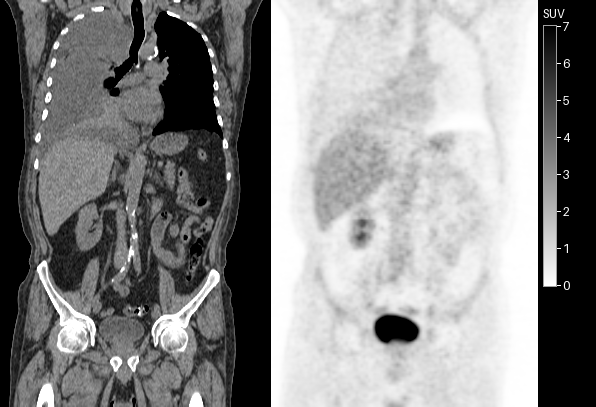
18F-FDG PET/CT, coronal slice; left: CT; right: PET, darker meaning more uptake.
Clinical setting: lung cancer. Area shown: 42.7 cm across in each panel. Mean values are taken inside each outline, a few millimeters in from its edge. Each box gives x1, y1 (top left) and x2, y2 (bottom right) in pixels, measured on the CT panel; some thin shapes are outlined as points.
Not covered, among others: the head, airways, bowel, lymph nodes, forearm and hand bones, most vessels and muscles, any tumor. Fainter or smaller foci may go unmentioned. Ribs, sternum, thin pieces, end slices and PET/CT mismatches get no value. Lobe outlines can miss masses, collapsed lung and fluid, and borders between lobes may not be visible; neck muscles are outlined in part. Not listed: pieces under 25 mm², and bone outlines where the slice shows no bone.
The plane lies in the middle of the trunk.
| Structure | Location | Uptake |
|---|---|---|
| left adrenal gland | x1=149 y1=169 x2=162 y2=183 | - |
| right adrenal gland | x1=109 y1=161 x2=116 y2=181 | - |
| urinary bladder | x1=99 y1=317 x2=143 y2=340 | peak above SUV 7, the top of the scale |
| right kidney | x1=75 y1=203 x2=101 y2=250 | SUVmean 2.5, similar to the liver |
| liver | x1=38 y1=133 x2=116 y2=235 | SUVmean 2.3 |
| left lower lobe | x1=152 y1=73 x2=221 y2=136 | SUVmean 0.3, well below the liver |
| right lower lobe | x1=112 y1=92 x2=116 y2=95 and x1=105 y1=83 x2=109 y2=85 | - |
| left upper lobe | x1=154 y1=13 x2=212 y2=97 | SUVmean 0.5, well below the liver |
| pancreas | x1=163 y1=161 x2=174 y2=179 | SUVmean 1.3, below the liver |
| stomach | x1=150 y1=133 x2=187 y2=155 | SUVmean 1.9, below the liver |
| left thyroid lobe | x1=142 y1=0 x2=150 y2=16 | - |
| right thyroid lobe | x1=120 y1=0 x2=130 y2=14 | SUVmean 1.6, below the liver |
| left atrium | x1=121 y1=86 x2=158 y2=119 | SUVmean 1.7, below the liver |
| aorta | x1=126 y1=154 x2=144 y2=250 and x1=139 y1=45 x2=154 y2=57 | SUVmean 1.9, below the liver |
| left common iliac artery | x1=133 y1=251 x2=140 y2=273 | - |
| left iliac artery | x1=154 y1=304 x2=158 y2=308 | - |
| right iliac artery | outline 129,253 132,254 130,255 130,262 124,277 120,280 109,282 119,271 and x1=93 y1=294 x2=99 y2=303 | SUVmean 2.0, similar to the liver |
| left external iliac vein | x1=151 y1=308 x2=158 y2=318 | - |
| right common iliac vein | x1=114 y1=257 x2=122 y2=267 | - |
| right iliac vein | x1=93 y1=302 x2=100 y2=312 | - |
| inferior vena cava | x1=117 y1=208 x2=125 y2=248 | - |
| portal and splenic vein | x1=157 y1=161 x2=162 y2=166 | - |
| pulmonary artery | x1=145 y1=64 x2=160 y2=76 and x1=121 y1=73 x2=141 y2=85 | SUVmean 1.6, below the liver |
| left gluteus medius | x1=208 y1=291 x2=221 y2=327 | SUVmean 0.7 |
| right gluteus medius | x1=27 y1=281 x2=39 y2=329 | SUVmean 0.6 |
| left gluteus minimus | x1=196 y1=294 x2=212 y2=333 | SUVmean 0.8 |
| right gluteus minimus | x1=40 y1=287 x2=52 y2=331 | SUVmean 0.8 |
| left iliopsoas | x1=159 y1=268 x2=205 y2=312 and x1=180 y1=343 x2=195 y2=372 | SUVmean 0.9 |
| right iliopsoas | outline 93,259 97,261 97,282 88,310 85,314 82,314 56,292 53,288 53,283 63,291 78,291 82,286 84,272 and x1=54 y1=358 x2=64 y2=370 | SUVmean 1.0 |
| left ilium and acetabulum | outline 211,268 217,272 218,280 191,313 186,325 184,327 174,325 166,329 162,335 158,336 157,342 154,344 151,340 153,324 161,315 173,315 190,302 192,298 195,298 201,292 | SUVmean 1.3 |
| left pubic bone | x1=128 y1=354 x2=137 y2=370 | SUVmean 1.3 |
| right ilium and acetabulum | outline 42,261 46,263 48,280 53,290 71,308 91,319 95,328 93,344 91,344 89,336 80,329 63,327 59,323 60,315 38,275 37,266 | SUVmean 1.4 |
| right pubic bone | x1=110 y1=356 x2=120 y2=370 | SUVmean 1.0 |
| left clavicle | x1=174 y1=0 x2=179 y2=1 | - |
| left femur | x1=160 y1=326 x2=187 y2=352 and x1=189 y1=390 x2=202 y2=406 | SUVmean 0.6 |
| right femur | x1=56 y1=324 x2=87 y2=353 and x1=36 y1=383 x2=53 y2=406 | SUVmean 0.7 |
| right humerus | x1=41 y1=0 x2=46 y2=1 | - |
| right ribs | x1=92 y1=8 x2=102 y2=10 and x1=73 y1=15 x2=83 y2=20 and x1=61 y1=28 x2=66 y2=35 and x1=53 y1=41 x2=58 y2=48 and x1=51 y1=58 x2=54 y2=67 and x1=47 y1=77 x2=50 y2=85 and x1=45 y1=94 x2=50 y2=102 and x1=42 y1=109 x2=46 y2=119 and x1=35 y1=133 x2=39 y2=142 and x1=35 y1=158 x2=36 y2=168 | - |
| left ribs | x1=167 y1=11 x2=179 y2=18 and x1=186 y1=23 x2=195 y2=27 and x1=201 y1=36 x2=207 y2=40 and x1=208 y1=49 x2=212 y2=57 and x1=211 y1=66 x2=215 y2=72 and x1=213 y1=81 x2=217 y2=89 and x1=213 y1=98 x2=218 y2=106 and x1=217 y1=116 x2=221 y2=127 and x1=222 y1=139 x2=226 y2=147 and x1=227 y1=173 x2=229 y2=179 | - |
Increased uptake in or close to the right kidney lies at x1=86 y1=233 x2=93 y2=239 and x1=88 y1=219 x2=94 y2=226; highest among them: peak SUV 5.1 in this picture.